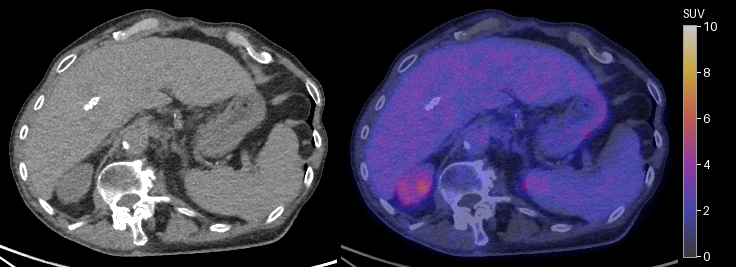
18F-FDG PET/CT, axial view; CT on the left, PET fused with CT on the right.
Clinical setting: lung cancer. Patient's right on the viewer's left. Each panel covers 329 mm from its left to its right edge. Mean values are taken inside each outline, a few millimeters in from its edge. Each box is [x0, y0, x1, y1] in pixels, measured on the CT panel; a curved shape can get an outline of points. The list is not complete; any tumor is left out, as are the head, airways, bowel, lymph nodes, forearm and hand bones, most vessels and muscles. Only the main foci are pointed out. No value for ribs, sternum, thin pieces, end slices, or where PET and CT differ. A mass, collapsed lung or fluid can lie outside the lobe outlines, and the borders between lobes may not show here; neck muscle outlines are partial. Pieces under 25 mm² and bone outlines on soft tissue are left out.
The slice passes through the abdomen.
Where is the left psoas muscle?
At [158, 179, 162, 187].
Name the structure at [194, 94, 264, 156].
Stomach with its contents, mean SUV 2.1.
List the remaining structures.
IVC: [111, 120, 123, 129]
Aorta: [124, 125, 149, 152]; mean SUV 2.5
Right kidney: [57, 163, 92, 203]; mean SUV 3.9
Liver: [25, 37, 256, 199]; mean SUV 2.5
Left ribs: [307, 83, 319, 103] and [313, 132, 320, 146] and [305, 168, 312, 185] and [267, 208, 282, 221] and [177, 208, 192, 215] and [210, 225, 228, 231]
Left paraspinal muscles: [146, 210, 204, 242]; mean SUV 0.7
Spleen: [184, 123, 303, 219]; mean SUV 2.1
Right paraspinal muscles: [82, 224, 131, 247]; mean SUV 1.1
Right adrenal: [94, 140, 109, 152]
Left adrenal: [171, 140, 187, 166]
Right ribs: [57, 55, 75, 71] and [35, 96, 42, 109] and [20, 126, 26, 139] and [19, 163, 26, 180] and [40, 200, 52, 213] and [69, 223, 81, 228]
Vertebrae (parts of two levels): [97, 161, 168, 228] and [120, 208, 147, 244]; mean SUV 1.7
Right psoas muscle: [93, 193, 103, 210]
On PET there is increased uptake at [57, 182, 70, 202] and [73, 179, 87, 195], in or next to the right kidney (highest among them: SUV up to 5.4 here).